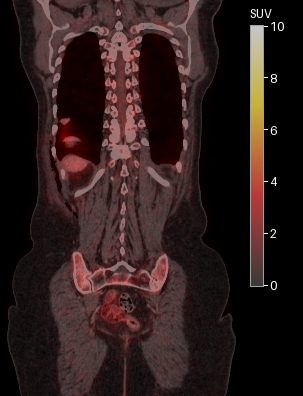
18F-FDG PET/CT, coronal reformat; fused image.
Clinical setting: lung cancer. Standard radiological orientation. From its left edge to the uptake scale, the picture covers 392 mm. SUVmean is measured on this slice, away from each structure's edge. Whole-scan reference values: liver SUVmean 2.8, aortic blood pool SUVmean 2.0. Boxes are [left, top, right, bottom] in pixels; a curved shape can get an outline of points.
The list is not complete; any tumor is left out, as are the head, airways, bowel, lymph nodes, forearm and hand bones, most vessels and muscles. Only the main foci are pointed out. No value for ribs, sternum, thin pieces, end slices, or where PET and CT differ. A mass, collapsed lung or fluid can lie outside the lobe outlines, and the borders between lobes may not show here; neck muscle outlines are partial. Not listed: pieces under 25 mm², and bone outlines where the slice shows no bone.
The plane lies in the back part of the trunk.
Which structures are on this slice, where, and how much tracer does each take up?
Liver at [63, 154, 86, 171] and [64, 137, 76, 145]. Left lower lobe, [139, 49, 181, 162], SUVmean 0.5, well below the liver. The right lower lobe is at [56, 53, 103, 162] and [56, 132, 63, 155], SUVmean 0.5, well below the liver. The left upper lobe is at [142, 34, 174, 56]. Right upper lobe [62, 32, 97, 61]: SUVmean 0.5, well below the liver. Left deep back muscles [126, 167, 166, 265] and [120, 0, 138, 29]: SUVmean 0.6. Right deep back muscles [78, 169, 120, 261] and [98, 1, 116, 31]: SUVmean 0.7. Left gluteus maximus [143, 262, 187, 386]: SUVmean 0.6. Right gluteus maximus [51, 263, 104, 395]: SUVmean 0.6. Left ilium, [152, 254, 167, 290], SUVmean 2.0. Right ilium, [72, 251, 90, 292], SUVmean 2.2. Sacrum [89, 260, 152, 290]: SUVmean 1.4. Left scapula at outline 188,0 198,0 185,23 185,31 189,37 190,47 190,63 186,73 185,67 188,65 188,37 182,28 167,24 176,25 185,21 188,15. Right scapula: outline 37,0 48,0 48,12 54,25 59,26 62,22 67,25 67,28 54,31 50,39 52,71 49,69 49,37 51,36 52,25 42,5. Vertebrae (parts of 17 levels), [117, 9, 119, 15] and [115, 21, 122, 29] and [130, 25, 137, 33] and [101, 27, 107, 35] and [111, 32, 126, 41] and [120, 40, 134, 52] and [103, 42, 118, 53] and [106, 52, 116, 61] and [123, 52, 132, 60] and [125, 62, 130, 73] and [110, 64, 114, 73] and [126, 79, 130, 87] and [111, 81, 114, 87] and [126, 92, 132, 101] and [112, 94, 116, 101] and [111, 106, 116, 116] and [126, 106, 133, 123] and [109, 119, 118, 140] and [125, 120, 136, 141] and [130, 142, 139, 149] and [106, 143, 130, 158] and [108, 160, 114, 166] and [134, 160, 138, 166] and [120, 165, 128, 175] and [120, 182, 126, 193] and [120, 202, 124, 213] and [119, 218, 124, 229] and [119, 233, 123, 243] and [119, 247, 123, 254], SUVmean 1.5. Right ribs: [89, 26, 101, 34] and [64, 32, 76, 39] and [99, 39, 105, 45] and [58, 45, 64, 51] and [101, 52, 106, 58] and [56, 57, 60, 63] and [104, 63, 108, 71] and [54, 73, 59, 80] and [105, 77, 110, 86] and [53, 89, 55, 96] and [106, 90, 110, 99] and [53, 105, 56, 117] and [105, 106, 109, 112] and [103, 121, 108, 126] and [53, 124, 56, 134] and [102, 139, 107, 145] and [51, 147, 55, 155] and [60, 169, 64, 177] and outline 100,169 102,169 102,173 93,185 81,194 74,196 76,191 85,188 91,183 96,173. The left ribs are at [137, 23, 171, 33] and [134, 36, 140, 43] and [170, 38, 177, 44] and [176, 49, 181, 57] and [133, 50, 138, 56] and [131, 62, 137, 71] and [178, 66, 184, 74] and [131, 76, 136, 85] and [181, 82, 184, 91] and [133, 90, 137, 99] and [181, 99, 185, 110] and [134, 104, 140, 112] and [182, 119, 186, 128] and [137, 120, 144, 126] and [141, 138, 147, 144] and [183, 139, 186, 149] and [176, 162, 179, 171] and outline 147,167 151,167 152,170 159,177 168,182 168,185 159,183 148,171.